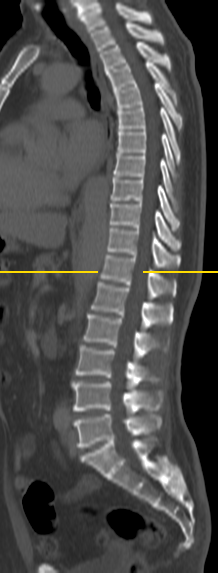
The yellow line on this side view shows where the following axial slice lies.
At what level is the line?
Level: T12.
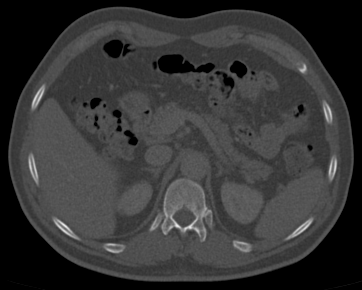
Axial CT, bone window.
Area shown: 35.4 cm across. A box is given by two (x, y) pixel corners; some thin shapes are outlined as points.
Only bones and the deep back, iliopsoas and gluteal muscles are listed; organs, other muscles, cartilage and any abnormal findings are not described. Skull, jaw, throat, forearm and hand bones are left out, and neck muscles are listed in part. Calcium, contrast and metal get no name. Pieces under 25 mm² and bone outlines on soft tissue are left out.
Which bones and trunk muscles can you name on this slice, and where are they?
T12 at (162, 178)-(205, 241). Left rib 7: (299, 63)-(305, 71). Left rib 8 at (322, 100)-(332, 122). Left rib 9 at (329, 154)-(336, 179). Left rib 10 at (285, 217)-(313, 239). Left rib 11: (234, 242)-(251, 251). Left rib 12: (205, 213)-(211, 225). Right rib 8: (32, 85)-(45, 108). Right rib 9: (28, 152)-(38, 184). The right rib 10 is at (52, 215)-(79, 239). Right rib 11 at (103, 243)-(124, 251). Right rib 12: (149, 214)-(162, 230). The left paraspinal muscles are at (188, 235)-(241, 264). Right paraspinal muscles at (126, 234)-(178, 261).